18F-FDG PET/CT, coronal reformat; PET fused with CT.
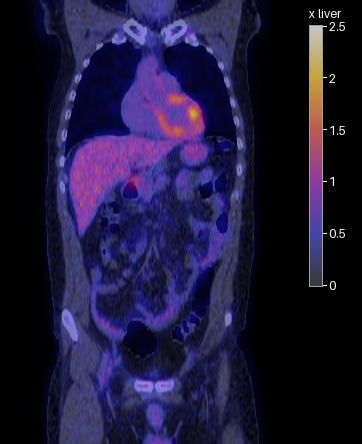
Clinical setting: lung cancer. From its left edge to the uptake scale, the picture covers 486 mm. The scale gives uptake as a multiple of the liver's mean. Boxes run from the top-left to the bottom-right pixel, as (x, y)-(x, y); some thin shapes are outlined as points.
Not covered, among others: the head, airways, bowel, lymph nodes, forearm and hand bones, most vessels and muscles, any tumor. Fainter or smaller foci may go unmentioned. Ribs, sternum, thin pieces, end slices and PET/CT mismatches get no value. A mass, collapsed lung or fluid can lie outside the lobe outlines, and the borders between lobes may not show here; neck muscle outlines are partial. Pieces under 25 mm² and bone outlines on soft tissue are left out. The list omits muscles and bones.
The plane lies in the middle of the trunk.
Outlined structures:
Gallbladder: (103, 191)-(114, 202)
Liver: (70, 134)-(174, 237); here 1.0 times the whole liver's mean
Left lower lobe: (231, 138)-(236, 140)
Right lower lobe: (66, 138)-(80, 152) and (100, 131)-(110, 133) and (84, 134)-(90, 137)
Right middle lobe: (67, 91)-(126, 140); mean uptake 0.2 times the liver's
Left upper lobe: (164, 44)-(234, 137); mean uptake 0.2 times the liver's
Right upper lobe: (75, 44)-(140, 99); mean uptake 0.2 times the liver's
Pancreas: (141, 175)-(169, 202); mean uptake 0.5 times the liver's
Stomach: (179, 141)-(207, 165) and (139, 159)-(167, 190); mean uptake 0.7 times the liver's
Myocardium: (155, 94)-(205, 140); mean uptake 1.3 times the liver's
Right atrium: (120, 84)-(151, 133); mean uptake 0.7 times the liver's
Left ventricle: (164, 103)-(198, 133); mean uptake 1.0 times the liver's
Right ventricle: (148, 103)-(161, 137)
Aorta: (137, 59)-(160, 99); mean uptake 0.7 times the liver's
Right external iliac or femoral artery: (99, 356)-(107, 384)
Right external iliac or femoral vein: (107, 366)-(110, 377)
Main pulmonary artery: (157, 72)-(178, 96); mean uptake 0.7 times the liver's